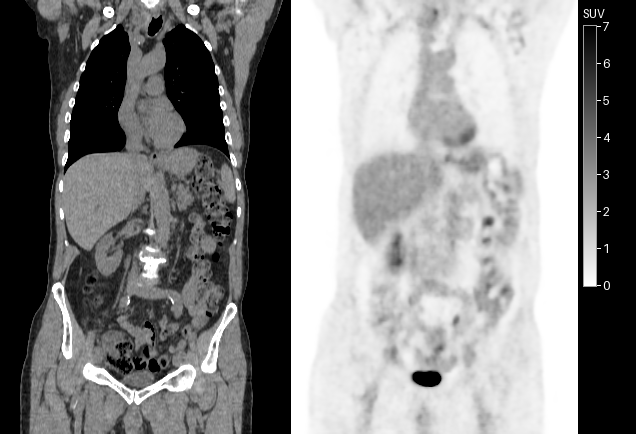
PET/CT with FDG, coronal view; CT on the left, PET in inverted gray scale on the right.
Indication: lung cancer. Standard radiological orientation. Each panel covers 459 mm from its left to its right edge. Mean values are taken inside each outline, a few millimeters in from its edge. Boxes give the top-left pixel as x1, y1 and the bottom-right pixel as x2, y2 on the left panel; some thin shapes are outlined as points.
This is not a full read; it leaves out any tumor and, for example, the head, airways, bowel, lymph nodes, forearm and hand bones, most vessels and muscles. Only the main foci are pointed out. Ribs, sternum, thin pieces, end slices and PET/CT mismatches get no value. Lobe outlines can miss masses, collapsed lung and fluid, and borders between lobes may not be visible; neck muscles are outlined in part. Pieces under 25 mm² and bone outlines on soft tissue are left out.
The plane lies in the middle of the trunk.
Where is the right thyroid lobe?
At x1=143 y1=14 x2=150 y2=27.
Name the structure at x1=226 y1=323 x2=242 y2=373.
Left gluteus medius, SUVmean 0.8.
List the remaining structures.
Right ribs: x1=105 y1=25 x2=115 y2=34 and x1=91 y1=40 x2=97 y2=50 and x1=80 y1=63 x2=84 y2=71 and x1=74 y1=83 x2=78 y2=90 and x1=69 y1=98 x2=73 y2=106 and x1=65 y1=112 x2=70 y2=122 and x1=64 y1=132 x2=68 y2=141 and x1=62 y1=153 x2=67 y2=166 and x1=59 y1=181 x2=61 y2=191 and x1=60 y1=209 x2=62 y2=219
Urinary bladder: x1=122 y1=373 x2=153 y2=386; peak above SUV 7, the top of the scale
Right gluteus medius: x1=32 y1=309 x2=52 y2=363; SUVmean 0.6
Spleen: x1=221 y1=163 x2=235 y2=203; SUVmean 1.9, below the liver
Stomach: x1=158 y1=148 x2=197 y2=176; SUVmean 2.7, similar to the liver
Right iliac artery: x1=119 y1=295 x2=129 y2=306
Left clavicle: x1=188 y1=5 x2=198 y2=15
Right clavicle: x1=104 y1=7 x2=112 y2=17
Left ventricle: x1=154 y1=116 x2=178 y2=141; SUVmean 2.6, similar to the liver
Right hip bone: outline 86,364 90,364 97,369 103,369 113,380 128,388 132,392 130,403 127,403 121,394 107,384 99,384 94,380 86,379 83,375 83,367; SUVmean 0.8
Left iliac vein: x1=135 y1=286 x2=158 y2=298; SUVmean 1.8, below the liver
Left iliopsoas: x1=185 y1=316 x2=221 y2=364 and x1=198 y1=387 x2=214 y2=410; SUVmean 0.7
Aorta: x1=151 y1=179 x2=170 y2=245 and x1=136 y1=53 x2=164 y2=80; SUVmean 2.2, similar to the liver
Right gluteus minimus: x1=49 y1=302 x2=61 y2=356; SUVmean 0.6
Right lower lobe: x1=64 y1=127 x2=124 y2=171; SUVmean 0.6, well below the liver
Right middle lobe: x1=69 y1=86 x2=123 y2=129; SUVmean 0.4, well below the liver
Portal and splenic vein: x1=177 y1=184 x2=182 y2=191
Right external iliac artery: x1=94 y1=346 x2=100 y2=352
Left atrium: x1=141 y1=104 x2=165 y2=136; SUVmean 2.2, similar to the liver
Inferior vena cava: x1=125 y1=139 x2=143 y2=164 and x1=132 y1=177 x2=145 y2=208 and x1=133 y1=264 x2=135 y2=271; SUVmean 2.0, below the liver
Right atrium: x1=116 y1=102 x2=144 y2=140; SUVmean 2.1, below the liver
Right common iliac vein: x1=126 y1=281 x2=136 y2=294; SUVmean 2.0, below the liver
Left upper lobe: x1=163 y1=25 x2=218 y2=122; SUVmean 0.4, well below the liver
Left external iliac artery: x1=179 y1=351 x2=184 y2=356
Pancreas: x1=177 y1=188 x2=193 y2=210; SUVmean 1.6, below the liver
Left hip bone: outline 181,365 192,365 195,371 192,382 187,389 171,391 166,387 162,387 146,396 136,405 134,401 135,392 162,380 168,374 176,371; SUVmean 1.0
Left ribs: x1=185 y1=25 x2=196 y2=32 and x1=205 y1=42 x2=210 y2=50 and x1=214 y1=67 x2=218 y2=75 and x1=218 y1=86 x2=223 y2=96 and x1=220 y1=102 x2=225 y2=110 and x1=223 y1=118 x2=228 y2=126 and x1=225 y1=134 x2=231 y2=145 and x1=230 y1=155 x2=235 y2=166 and x1=236 y1=179 x2=240 y2=189 and x1=237 y1=207 x2=240 y2=215
Left ilium: outline 230,302 234,304 236,310 226,323 218,339 215,370 213,372 204,372 201,368 202,362 207,356 213,337 221,326 225,309; SUVmean 1.0
Right ilium: x1=52 y1=283 x2=71 y2=357; SUVmean 0.8
Right upper lobe: x1=79 y1=25 x2=128 y2=87; SUVmean 0.4, well below the liver
Myocardium: outline 169,112 176,112 181,116 185,123 184,134 171,147 157,147 152,139 160,142 171,141 179,131 177,121 168,115; SUVmean 3.0, above the liver
Left lower lobe: x1=177 y1=102 x2=228 y2=155; SUVmean 0.4, well below the liver
Pulmonary artery: x1=143 y1=77 x2=162 y2=96; SUVmean 2.1, below the liver
Right kidney: x1=95 y1=234 x2=121 y2=275; SUVmean 3.2, above the liver
Vertebrae (parts of three levels): x1=141 y1=0 x2=157 y2=6 and x1=146 y1=230 x2=151 y2=233 and x1=140 y1=257 x2=164 y2=277
Liver: x1=63 y1=153 x2=152 y2=250; SUVmean 2.5
Left external iliac vein: x1=172 y1=353 x2=181 y2=366; SUVmean 2.2, similar to the liver
Right external iliac or femoral vein: x1=94 y1=351 x2=102 y2=361
Right iliopsoas: x1=68 y1=311 x2=93 y2=364 and x1=57 y1=378 x2=75 y2=394; SUVmean 0.7
Left iliac artery: x1=157 y1=288 x2=181 y2=315; SUVmean 1.8, below the liver
Left gluteus minimus: x1=218 y1=329 x2=230 y2=379; SUVmean 0.9
On PET there is increased uptake at x1=101 y1=253 x2=110 y2=264 and x1=102 y1=237 x2=107 y2=249, in or next to the right kidney (brightest of these: peak SUV 5.0 in this picture).
A focus of increased uptake lies in the lower neck or upper chest, near the midline, next to the right thyroid lobe, at x1=142 y1=9 x2=145 y2=15; peak SUV 4.2 in this picture.
There is increased uptake outside the named organs at x1=193 y1=218 x2=200 y2=224 and x1=147 y1=346 x2=150 y2=349 (highest among them: peak SUV 5.2 in this picture).